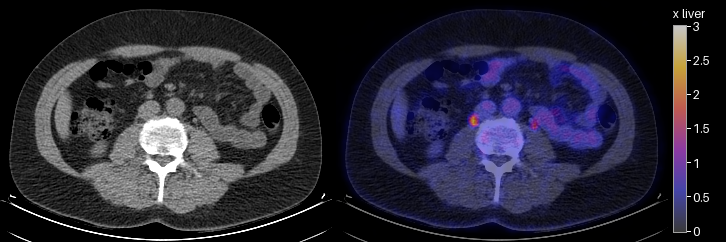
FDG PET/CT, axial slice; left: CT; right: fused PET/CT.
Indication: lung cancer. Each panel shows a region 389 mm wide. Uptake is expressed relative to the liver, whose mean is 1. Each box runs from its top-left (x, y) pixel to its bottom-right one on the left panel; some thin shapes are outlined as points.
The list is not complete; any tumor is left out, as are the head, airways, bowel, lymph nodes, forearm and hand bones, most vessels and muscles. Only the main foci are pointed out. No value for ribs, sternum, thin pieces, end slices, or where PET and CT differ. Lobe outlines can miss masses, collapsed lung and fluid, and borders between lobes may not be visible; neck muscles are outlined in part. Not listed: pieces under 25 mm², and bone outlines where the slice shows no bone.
Abdominal level.
Right kidney: (91, 143) to (105, 156). The liver is at (55, 91) to (72, 138). Aorta, (166, 98) to (184, 115), mean uptake 0.8 times the liver's. The inferior vena cava is at (138, 100) to (159, 117), mean uptake 0.7 times the liver's. Left deep back muscles, (166, 175) to (222, 211), mean uptake 0.2 times the liver's. Right deep back muscles, (98, 172) to (156, 207), mean uptake 0.2 times the liver's. Left psoas, (189, 129) to (215, 164), mean uptake 0.3 times the liver's. Right psoas (111, 126) to (138, 162): mean uptake 0.3 times the liver's. The vertebra is at (140, 118) to (186, 201), mean uptake 0.7 times the liver's.